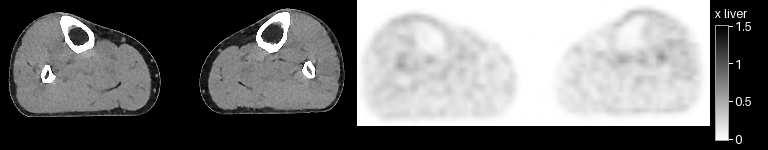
[18F]FDG PET/CT, axial view; CT on the left, PET in inverted gray scale on the right.
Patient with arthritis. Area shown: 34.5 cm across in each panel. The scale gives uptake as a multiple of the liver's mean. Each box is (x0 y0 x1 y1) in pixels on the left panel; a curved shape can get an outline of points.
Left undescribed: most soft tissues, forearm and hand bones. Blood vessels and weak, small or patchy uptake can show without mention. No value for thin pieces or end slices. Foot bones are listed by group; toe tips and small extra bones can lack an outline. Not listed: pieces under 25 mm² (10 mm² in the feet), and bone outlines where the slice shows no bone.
The slice passes through the lower legs.
| Structure | Location | Uptake |
|---|---|---|
| left fibula | (302 61 315 78) | - |
| right fibula | (41 65 54 83) | - |
| left tibia | (256 11 291 52) | mean uptake 0.1 times the liver's |
| right tibia | (60 14 94 53) | mean uptake 0.1 times the liver's |